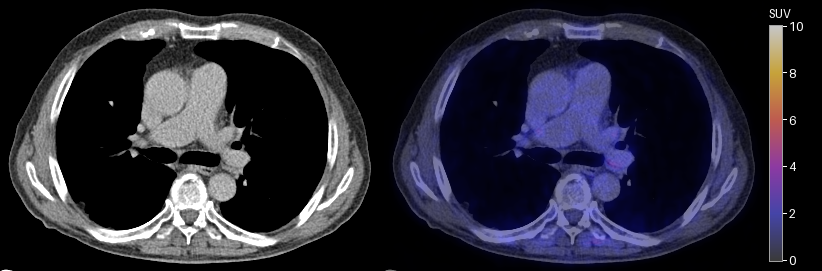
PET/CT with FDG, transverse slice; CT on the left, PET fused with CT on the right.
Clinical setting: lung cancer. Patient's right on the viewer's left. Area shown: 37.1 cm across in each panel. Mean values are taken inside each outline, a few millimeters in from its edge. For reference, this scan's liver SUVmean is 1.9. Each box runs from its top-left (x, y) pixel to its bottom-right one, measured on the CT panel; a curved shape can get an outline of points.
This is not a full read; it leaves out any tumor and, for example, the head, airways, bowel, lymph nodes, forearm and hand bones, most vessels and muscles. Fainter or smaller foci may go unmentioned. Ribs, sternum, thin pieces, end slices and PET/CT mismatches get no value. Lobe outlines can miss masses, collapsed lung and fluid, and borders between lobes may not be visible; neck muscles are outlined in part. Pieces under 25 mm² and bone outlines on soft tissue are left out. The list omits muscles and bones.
The slice passes through the chest.
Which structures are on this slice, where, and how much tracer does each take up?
| Structure | Location | Uptake |
|---|---|---|
| left lower lobe | (220, 162) to (322, 232) | SUVmean 0.5, well below the liver |
| right lower lobe | (80, 165) to (175, 228) | SUVmean 0.5, well below the liver |
| left upper lobe | (196, 40) to (327, 168) | SUVmean 0.3, well below the liver |
| right upper lobe | (57, 40) to (164, 202) | SUVmean 0.4, well below the liver |
| aorta | (145, 71) to (185, 113) and (208, 173) to (236, 201) | SUVmean 1.5, below the liver |
| pulmonary artery | outline (206, 65) (218, 66) (225, 76) (225, 95) (213, 119) (213, 133) (222, 145) (247, 154) (248, 162) (242, 167) (223, 161) (210, 144) (199, 138) (178, 145) (163, 145) (149, 138) (157, 126) (185, 107) (189, 76) (194, 69) | SUVmean 1.5, below the liver |